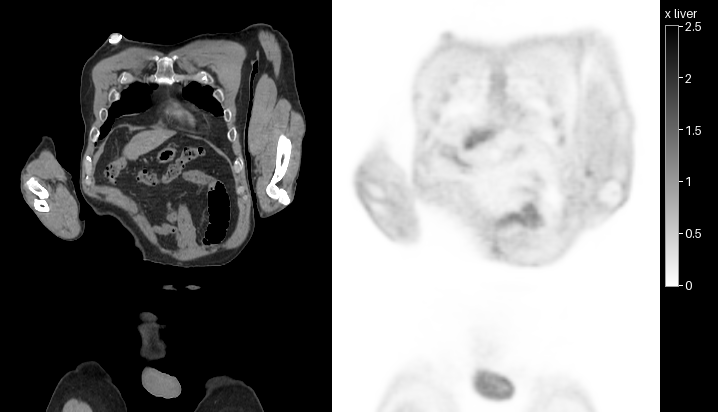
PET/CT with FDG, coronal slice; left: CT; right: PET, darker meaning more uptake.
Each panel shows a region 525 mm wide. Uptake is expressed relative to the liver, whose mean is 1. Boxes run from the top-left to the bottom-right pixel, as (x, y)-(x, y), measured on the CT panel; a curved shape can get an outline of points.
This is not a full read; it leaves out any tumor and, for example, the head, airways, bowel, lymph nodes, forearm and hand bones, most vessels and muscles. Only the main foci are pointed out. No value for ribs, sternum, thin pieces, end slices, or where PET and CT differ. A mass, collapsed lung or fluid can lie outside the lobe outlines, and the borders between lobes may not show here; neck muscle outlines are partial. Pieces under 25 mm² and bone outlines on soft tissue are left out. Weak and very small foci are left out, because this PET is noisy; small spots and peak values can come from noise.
The plane lies in the front part of the trunk.
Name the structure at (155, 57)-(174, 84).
Sternum.
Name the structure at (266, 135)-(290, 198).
Left humerus, mean uptake 0.4 times the liver's.
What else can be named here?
Liver: (126, 129)-(173, 159); mean uptake on this slice 0.7 times the whole liver's mean
Right middle lobe: outline (142, 91) (148, 92) (146, 107) (137, 112) (121, 113) (118, 116) (114, 116) (107, 134) (101, 137) (103, 125) (108, 121) (109, 111) (113, 104) (119, 103) (124, 95) (130, 92); mean uptake 0.1 times the liver's
Left ribs: (215, 91)-(222, 97) and (224, 110)-(230, 119) and (227, 129)-(235, 140) and (235, 158)-(242, 166)
Right ribs: (100, 110)-(107, 116) and (91, 129)-(93, 132)
Right upper lobe: (131, 88)-(145, 91)
Left upper lobe: (183, 85)-(221, 115); mean uptake 0.1 times the liver's
Stomach: (158, 148)-(173, 162); mean uptake 0.1 times the liver's
Right ventricle: (170, 104)-(195, 125)